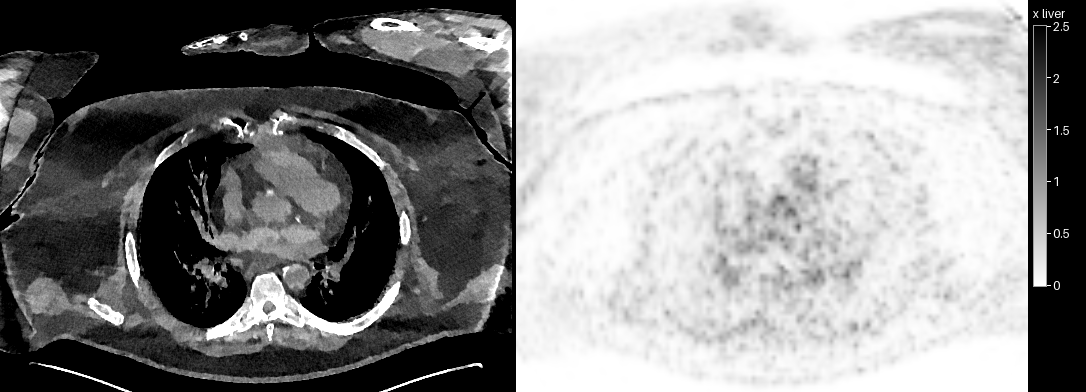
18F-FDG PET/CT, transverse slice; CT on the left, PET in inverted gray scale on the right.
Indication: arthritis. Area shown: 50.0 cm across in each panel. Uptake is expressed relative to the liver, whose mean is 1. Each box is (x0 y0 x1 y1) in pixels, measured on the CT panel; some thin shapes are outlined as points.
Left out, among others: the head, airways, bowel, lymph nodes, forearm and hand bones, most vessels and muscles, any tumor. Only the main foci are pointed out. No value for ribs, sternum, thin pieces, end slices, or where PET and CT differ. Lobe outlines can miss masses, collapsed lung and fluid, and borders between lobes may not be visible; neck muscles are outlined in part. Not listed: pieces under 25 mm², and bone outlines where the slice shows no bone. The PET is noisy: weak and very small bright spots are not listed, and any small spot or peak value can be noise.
The slice passes through the chest.
| Structure | Location | Uptake |
|---|---|---|
| left lower lobe | (301 240 397 322) | mean uptake 0.2 times the liver's |
| right lower lobe | (140 223 244 328) | mean uptake 0.3 times the liver's |
| right middle lobe | (141 140 251 243) | mean uptake 0.3 times the liver's |
| left upper lobe | (321 132 398 260) | mean uptake 0.2 times the liver's |
| myocardium | (292 175 345 227) | mean uptake 0.4 times the liver's |
| left atrium | (244 225 297 251) | - |
| right atrium | (220 175 245 218) | mean uptake 0.5 times the liver's |
| right ventricle | (254 147 317 195) | mean uptake 0.6 times the liver's |
| aorta | (253 192 287 220) and (284 264 309 289) | mean uptake 1.0 times the liver's |
| left deep back muscles | (275 324 314 344) | mean uptake 0.4 times the liver's |
| right deep back muscles | (231 324 265 343) | mean uptake 0.5 times the liver's |
| right scapula | (89 298 123 323) | mean uptake 0.5 times the liver's |
| vertebrae (parts of two levels) | (236 273 303 332) and (267 326 272 342) | mean uptake 0.6 times the liver's |
| right ribs | outline 186,133 187,144 155,166 155,161 164,151 164,148 182,139 and (126 233 139 288) and outline 248,301 250,309 231,332 204,338 205,332 227,321 | - |
| left ribs | outline 337,127 350,133 361,144 373,150 384,164 382,167 357,147 334,135 337,134 and (400 212 410 243) and outline 395,284 399,286 387,309 370,324 351,334 324,331 305,323 285,301 288,297 324,321 348,324 373,310 | - |